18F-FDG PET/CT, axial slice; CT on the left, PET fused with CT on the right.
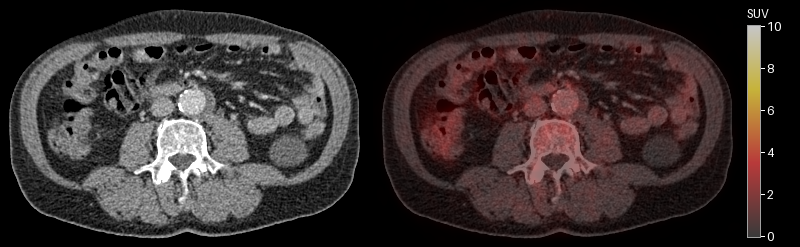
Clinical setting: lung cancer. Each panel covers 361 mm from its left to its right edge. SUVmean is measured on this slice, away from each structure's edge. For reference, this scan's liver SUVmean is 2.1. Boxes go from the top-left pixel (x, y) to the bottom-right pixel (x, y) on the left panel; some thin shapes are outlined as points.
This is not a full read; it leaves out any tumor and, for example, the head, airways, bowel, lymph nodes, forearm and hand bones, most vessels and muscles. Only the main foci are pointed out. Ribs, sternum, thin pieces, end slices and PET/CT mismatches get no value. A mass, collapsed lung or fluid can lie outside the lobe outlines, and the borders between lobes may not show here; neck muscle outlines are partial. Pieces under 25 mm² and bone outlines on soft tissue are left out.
Abdomen.
Aorta, (177, 90) to (205, 113), SUVmean 1.5, below the liver. Inferior vena cava, (151, 97) to (173, 116), SUVmean 1.5, below the liver. The left deep back muscles are at (193, 173) to (256, 219), SUVmean 0.6. Right deep back muscles, (102, 177) to (179, 222), SUVmean 0.7. Left psoas, (210, 117) to (247, 161), SUVmean 0.9. Right psoas (120, 122) to (152, 166): SUVmean 0.6. Vertebrae (parts of two levels), outline (180, 119) (201, 126) (205, 152) (222, 165) (213, 173) (207, 167) (205, 170) (199, 167) (190, 169) (185, 177) (187, 190) (180, 171) (187, 170) (196, 161) (197, 156) (193, 153) (177, 152) (168, 156) (167, 161) (175, 169) (166, 169) (159, 182) (153, 181) (150, 170) (134, 173) (157, 158) (157, 139) (165, 122) and (163, 171) to (169, 179), SUVmean 1.7.